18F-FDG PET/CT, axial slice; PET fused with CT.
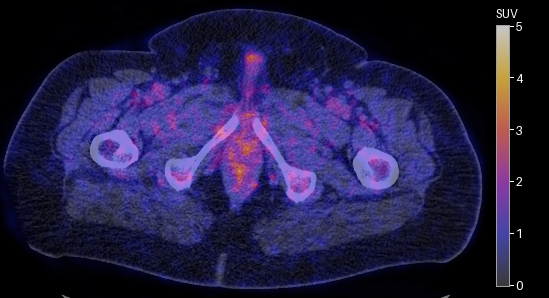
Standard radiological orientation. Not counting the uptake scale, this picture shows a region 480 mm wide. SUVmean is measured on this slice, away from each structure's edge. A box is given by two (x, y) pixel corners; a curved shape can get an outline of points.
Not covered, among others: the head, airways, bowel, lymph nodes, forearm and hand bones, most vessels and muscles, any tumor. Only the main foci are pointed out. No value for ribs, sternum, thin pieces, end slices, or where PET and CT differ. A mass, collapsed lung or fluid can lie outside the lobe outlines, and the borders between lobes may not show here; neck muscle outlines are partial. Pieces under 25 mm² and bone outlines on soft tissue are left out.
Pelvis.
Left gluteus maximus, (258, 197)-(414, 253), SUVmean 0.5. The right gluteus maximus is at (71, 179)-(208, 241), SUVmean 0.6. Left iliopsoas, (355, 127)-(373, 146), SUVmean 1.0. Right iliopsoas at (121, 113)-(137, 130). Left ischium and pubic bone, outline (255, 116) (286, 164) (311, 171) (316, 176) (313, 190) (303, 200) (292, 200) (286, 193) (288, 187) (284, 177) (252, 126), SUVmean 1.7. Right inferior pubic (ischiopubic) ramus and ischium, outline (234, 114) (237, 116) (236, 127) (203, 156) (191, 176) (190, 186) (175, 189) (167, 181) (166, 162) (199, 153), SUVmean 1.5. The left femur is at (353, 147)-(398, 189), SUVmean 1.2. The right femur is at (90, 130)-(137, 168), SUVmean 1.2.